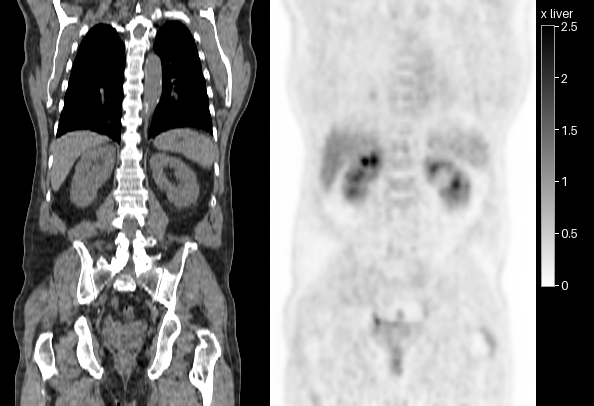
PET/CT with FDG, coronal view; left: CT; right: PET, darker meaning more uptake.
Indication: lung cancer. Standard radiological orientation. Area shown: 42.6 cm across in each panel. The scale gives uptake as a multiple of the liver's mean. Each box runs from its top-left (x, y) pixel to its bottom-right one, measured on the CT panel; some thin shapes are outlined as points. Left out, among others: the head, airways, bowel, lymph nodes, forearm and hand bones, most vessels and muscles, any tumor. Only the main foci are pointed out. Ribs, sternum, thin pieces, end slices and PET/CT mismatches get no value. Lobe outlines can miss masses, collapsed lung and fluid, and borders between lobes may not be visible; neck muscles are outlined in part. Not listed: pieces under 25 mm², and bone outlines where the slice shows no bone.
The plane lies in the back part of the trunk.
On this slice:
Left kidney: (149, 153) to (198, 208); mean uptake 1.1 times the liver's
Right kidney: (70, 147) to (115, 208); mean uptake 1.3 times the liver's
Liver: (50, 131) to (107, 193); here 1.0 times the whole liver's mean
Left lower lobe: (149, 22) to (212, 136); mean uptake 0.3 times the liver's
Right lower lobe: (56, 56) to (124, 143); mean uptake 0.4 times the liver's
Right upper lobe: (72, 22) to (124, 71); mean uptake 0.3 times the liver's
Spleen: (153, 128) to (214, 168); mean uptake 0.7 times the liver's
Aorta: (141, 53) to (162, 118); mean uptake 0.7 times the liver's
Left deep back muscles: (142, 0) to (159, 18); mean uptake 0.5 times the liver's
Right deep back muscles: (115, 0) to (133, 21); mean uptake 0.5 times the liver's
Right gluteus maximus: (26, 284) to (44, 336); mean uptake 0.3 times the liver's
Left gluteus medius: (182, 253) to (223, 330); mean uptake 0.3 times the liver's
Right gluteus medius: (40, 247) to (78, 314); mean uptake 0.4 times the liver's
Left gluteus minimus: (182, 315) to (193, 327)
Left psoas: (148, 194) to (166, 236); mean uptake 0.2 times the liver's
Left iliopsoas: (169, 262) to (176, 271)
Right psoas: (97, 194) to (113, 227); mean uptake 0.4 times the liver's
Left hip bone: outline (185, 244) (196, 244) (197, 249) (185, 259) (181, 277) (176, 284) (173, 314) (178, 319) (180, 330) (176, 339) (173, 340) (167, 368) (164, 368) (154, 380) (150, 380) (147, 372) (155, 361) (160, 328) (165, 315) (169, 311) (168, 306) (157, 299) (159, 287) (163, 272) (168, 272) (169, 275) (177, 275) (180, 271); mean uptake 0.4 times the liver's
Right hip bone: (75, 315) to (102, 377); mean uptake 0.4 times the liver's
Right ilium: (73, 240) to (93, 305); mean uptake 0.5 times the liver's
Sacrum: (136, 265) to (162, 299) and (90, 259) to (118, 296) and (114, 275) to (135, 289); mean uptake 0.5 times the liver's
Left femur: (190, 331) to (220, 405); mean uptake 0.2 times the liver's
Right femur: (34, 334) to (57, 380); mean uptake 0.2 times the liver's
Left scapula: outline (209, 6) (211, 6) (213, 12) (217, 40) (222, 52) (228, 59) (231, 72) (229, 105) (226, 105) (228, 75) (215, 40) (215, 31) (212, 22) (200, 15) (202, 9) (208, 9); mean uptake 0.3 times the liver's
Right scapula: outline (53, 0) (60, 0) (59, 5) (67, 18) (75, 19) (75, 21) (67, 24) (59, 37) (54, 59) (54, 71) (48, 84) (48, 93) (51, 100) (50, 105) (48, 105) (48, 81) (53, 71) (53, 59) (60, 30); mean uptake 0.3 times the liver's
Vertebrae (parts of 16 levels): (136, 3) to (139, 11) and (130, 9) to (159, 24) and (127, 25) to (148, 46) and (128, 44) to (145, 61) and (125, 59) to (142, 74) and (125, 75) to (141, 86) and (124, 87) to (142, 102) and (123, 103) to (141, 121) and (124, 122) to (140, 136) and (122, 137) to (137, 155) and (118, 156) to (142, 174) and (115, 175) to (146, 193) and (116, 197) to (146, 211) and (112, 212) to (124, 227) and (132, 212) to (143, 224) and (115, 231) to (127, 258) and (133, 231) to (155, 255) and (116, 247) to (127, 268) and (133, 250) to (159, 264); mean uptake 0.6 times the liver's
Right ribs: (112, 22) to (124, 30) and (80, 25) to (86, 36) and (125, 41) to (127, 46) and (72, 44) to (76, 52) and (67, 59) to (70, 71) and (62, 81) to (66, 90) and (59, 100) to (62, 111) and (54, 122) to (57, 133) and (48, 156) to (52, 168) and (46, 191) to (49, 199)
Left ribs: (166, 12) to (188, 21) and (150, 28) to (155, 36) and (194, 31) to (199, 43) and (199, 50) to (203, 58) and (204, 69) to (209, 80) and (207, 87) to (212, 96) and (210, 106) to (214, 115) and (213, 128) to (216, 140) and (215, 162) to (218, 174) and (212, 197) to (215, 205)
On PET there is increased uptake at (184, 181) to (187, 186), in or next to the left kidney (peak uptake 2.2 times the liver's mean). Increased uptake in or close to the right kidney lies at (92, 156) to (107, 165); peak above 2.5 times the liver's mean, the top of the scale.